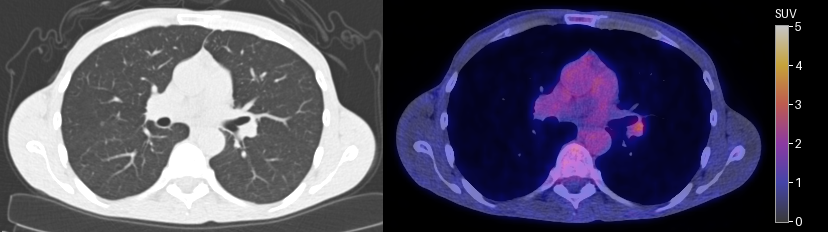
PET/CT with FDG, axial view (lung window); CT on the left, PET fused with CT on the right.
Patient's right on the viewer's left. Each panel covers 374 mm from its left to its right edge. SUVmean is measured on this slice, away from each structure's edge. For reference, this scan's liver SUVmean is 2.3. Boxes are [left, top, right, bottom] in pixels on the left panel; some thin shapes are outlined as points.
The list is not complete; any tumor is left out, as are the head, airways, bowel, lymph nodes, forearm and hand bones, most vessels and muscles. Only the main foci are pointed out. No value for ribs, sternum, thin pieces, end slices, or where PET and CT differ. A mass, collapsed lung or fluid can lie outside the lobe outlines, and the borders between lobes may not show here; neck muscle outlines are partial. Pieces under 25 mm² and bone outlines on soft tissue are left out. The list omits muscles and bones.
The slice passes through the chest.
[{"structure": "left lower lobe", "location": "[209, 119, 314, 203]", "uptake": "SUVmean 0.5, well below the liver"}, {"structure": "right lower lobe", "location": "[66, 119, 188, 200]", "uptake": "SUVmean 0.5, well below the liver"}, {"structure": "left upper lobe", "location": "[204, 30, 323, 150]", "uptake": "SUVmean 0.4, well below the liver"}, {"structure": "right upper lobe", "location": "[61, 25, 208, 146]", "uptake": "SUVmean 0.4, well below the liver"}, {"structure": "aorta", "location": "[174, 60, 205, 93] and [198, 128, 223, 155]", "uptake": "SUVmean 2.0, similar to the liver"}, {"structure": "pulmonary artery", "location": "outline 214,65 228,71 231,79 231,90 226,98 217,103 203,104 185,118 150,116 155,105 179,104 199,97 and [244, 124, 256, 136]", "uptake": "SUVmean 1.9, below the liver"}]